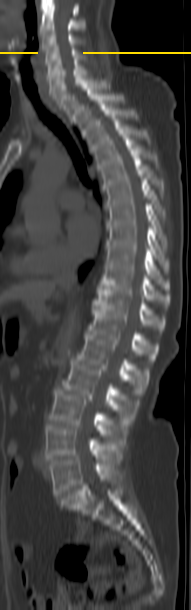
The yellow line on this side view shows where the following axial slice lies.
The line crosses the C4 vertebral body.
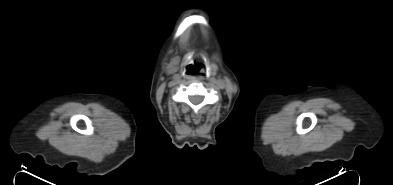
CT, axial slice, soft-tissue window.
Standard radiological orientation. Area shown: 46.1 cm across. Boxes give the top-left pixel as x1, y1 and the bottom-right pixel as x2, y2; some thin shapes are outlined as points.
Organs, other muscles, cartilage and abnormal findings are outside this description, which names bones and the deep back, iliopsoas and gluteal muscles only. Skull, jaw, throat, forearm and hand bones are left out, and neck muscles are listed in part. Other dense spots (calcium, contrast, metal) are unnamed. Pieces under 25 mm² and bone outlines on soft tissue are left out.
| Structure | Location |
|---|---|
| C4 vertebra | x1=173 y1=83 x2=217 y2=111 |
| left humerus | x1=297 y1=112 x2=316 y2=133 |
| right humerus | x1=71 y1=114 x2=92 y2=134 |